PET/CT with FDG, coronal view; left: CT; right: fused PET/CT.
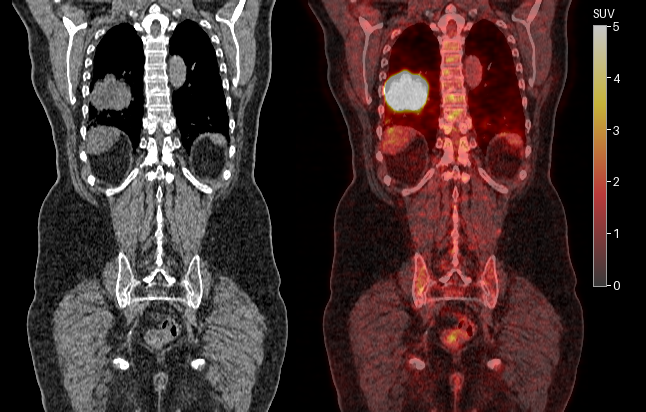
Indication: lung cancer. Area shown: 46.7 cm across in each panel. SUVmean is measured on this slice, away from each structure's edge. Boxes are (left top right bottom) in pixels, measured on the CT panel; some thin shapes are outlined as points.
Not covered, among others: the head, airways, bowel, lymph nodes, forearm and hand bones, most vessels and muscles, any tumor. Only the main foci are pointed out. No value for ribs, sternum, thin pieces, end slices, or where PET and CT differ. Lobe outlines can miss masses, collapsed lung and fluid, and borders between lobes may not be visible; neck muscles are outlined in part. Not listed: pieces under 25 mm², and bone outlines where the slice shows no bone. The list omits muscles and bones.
The plane lies in the back part of the trunk.
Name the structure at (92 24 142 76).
Right upper lobe, SUVmean 0.6.
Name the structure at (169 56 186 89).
Aorta, SUVmean 1.4.
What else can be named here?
Right lower lobe: (112 56 143 83) and outline 126,114 130,122 134,124 139,120 140,122 136,127 136,130 138,130 136,145 135,140 132,143 132,139 128,133 122,128 119,128 119,125 124,123 and (111 114 118 123) and (116 116 122 124)
Left lower lobe: (173 32 227 149) and (169 47 176 53); SUVmean 0.9
Spleen: (210 135 225 145)
Left upper lobe: (169 21 201 51); SUVmean 0.6
Liver: (86 127 119 153); SUVmean 1.9
An area of increased uptake lies in the chest, right of the midline, next to the right lower lobe and the right upper lobe, covering (88 69 132 111); peak above SUV 5, the top of the scale.